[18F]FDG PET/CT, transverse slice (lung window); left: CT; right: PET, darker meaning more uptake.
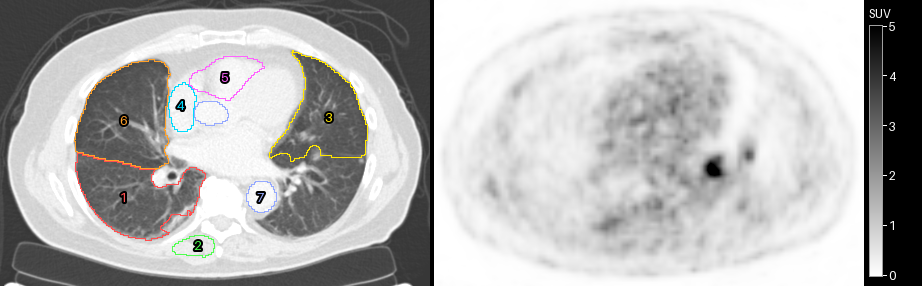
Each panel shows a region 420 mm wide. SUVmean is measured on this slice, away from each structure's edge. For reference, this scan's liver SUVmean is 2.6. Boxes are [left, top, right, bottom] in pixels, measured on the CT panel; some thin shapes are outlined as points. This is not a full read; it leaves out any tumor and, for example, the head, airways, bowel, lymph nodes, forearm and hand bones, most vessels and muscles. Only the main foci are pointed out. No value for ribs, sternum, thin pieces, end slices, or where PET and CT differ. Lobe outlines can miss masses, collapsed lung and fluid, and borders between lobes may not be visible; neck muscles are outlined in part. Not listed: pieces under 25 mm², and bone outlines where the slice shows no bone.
Thoracic level.
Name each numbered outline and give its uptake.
1: right lower lobe, SUVmean 0.7, well below the liver
2: right deep back muscles, SUVmean 1.2
3: left upper lobe, SUVmean 0.3, well below the liver
4: right atrium, SUVmean 1.5, below the liver
5: right ventricle, SUVmean 1.4, below the liver
6: right middle lobe, SUVmean 0.5, well below the liver
7: aorta, SUVmean 1.7, below the liver
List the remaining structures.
Left lower lobe: [257, 155, 365, 238]; SUVmean 0.8, well below the liver
Myocardium: outline 271,66 288,67 299,84 298,108 284,132 273,140 265,135 285,106 288,92 284,81 269,78 245,108 231,103 255,73; SUVmean 1.6, below the liver
Left atrium: [191, 122, 262, 172]; SUVmean 1.6, below the liver
Left ventricle: [231, 78, 287, 135]; SUVmean 1.6, below the liver
Left deep back muscles: [226, 236, 273, 257]; SUVmean 0.9
Left scapula: [370, 178, 381, 199]
Right scapula: outline 52,173 61,183 72,215 67,212 51,186 49,175
Sternum: [199, 31, 245, 44]
Vertebrae (parts of three levels): [203, 178, 214, 186] and [202, 186, 241, 217] and [231, 224, 239, 228] and [202, 226, 241, 242] and [217, 247, 221, 255]
Right ribs: [129, 53, 134, 60] and [80, 75, 97, 97] and [65, 118, 76, 143] and [69, 170, 93, 220] and [172, 208, 203, 238]
Left ribs: [351, 75, 362, 92] and [366, 109, 376, 129] and [363, 156, 374, 188] and [238, 210, 250, 231]
Focal uptake in the chest, left of the midline, next to the left upper lobe, at [271, 160, 287, 177]: peak above SUV 5, the top of the scale.